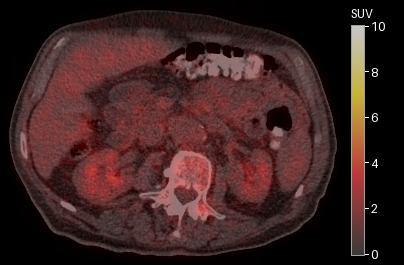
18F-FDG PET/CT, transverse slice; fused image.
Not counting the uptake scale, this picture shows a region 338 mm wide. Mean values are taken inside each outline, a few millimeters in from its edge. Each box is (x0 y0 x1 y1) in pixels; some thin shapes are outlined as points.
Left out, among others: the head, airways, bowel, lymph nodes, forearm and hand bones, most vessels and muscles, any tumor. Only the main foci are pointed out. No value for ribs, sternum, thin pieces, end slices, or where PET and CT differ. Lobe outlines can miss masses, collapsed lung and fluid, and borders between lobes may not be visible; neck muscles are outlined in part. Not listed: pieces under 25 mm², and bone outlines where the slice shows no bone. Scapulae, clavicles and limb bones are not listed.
The slice passes through the abdomen.
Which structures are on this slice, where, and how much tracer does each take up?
| Structure | Location | Uptake |
|---|---|---|
| left kidney | (227 148 272 201) | SUVmean 2.0 |
| right kidney | (73 148 130 201) | SUVmean 2.4 |
| liver | outline 100,36 144,36 181,42 181,46 159,60 105,77 86,91 84,95 90,102 90,109 79,113 85,132 52,168 49,177 43,177 34,164 30,146 33,110 45,94 66,48 82,39 | SUVmean 1.6 |
| pancreas | (133 96 166 123) | SUVmean 1.6 |
| spleen | (276 130 310 191) | SUVmean 1.4 |
| stomach | (117 82 147 97) | - |
| aorta | (168 116 204 140) | SUVmean 1.5 |
| inferior vena cava | (137 121 164 144) | SUVmean 1.4 |
| left deep back muscles | (185 218 250 244) | SUVmean 0.8 |
| right deep back muscles | (100 202 172 241) | SUVmean 0.7 |
| left psoas | (211 168 224 204) | - |
| right psoas | (134 161 149 188) | SUVmean 1.1 |
| vertebrae (parts of two levels) | outline 180,150 198,153 210,162 209,188 204,200 224,217 208,214 202,220 193,208 187,206 179,223 176,201 153,206 156,201 153,198 140,197 140,193 161,192 167,188 170,176 163,174 163,170 170,166 and (167 204 178 214) and (188 210 195 218) | SUVmean 2.4 |
| right ribs | (20 132 25 157) and (60 201 75 211) | - |
| left rib | (296 185 303 195) | - |